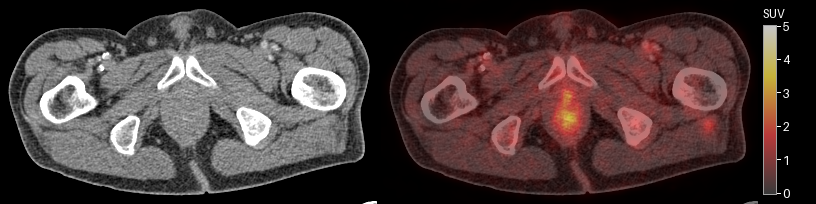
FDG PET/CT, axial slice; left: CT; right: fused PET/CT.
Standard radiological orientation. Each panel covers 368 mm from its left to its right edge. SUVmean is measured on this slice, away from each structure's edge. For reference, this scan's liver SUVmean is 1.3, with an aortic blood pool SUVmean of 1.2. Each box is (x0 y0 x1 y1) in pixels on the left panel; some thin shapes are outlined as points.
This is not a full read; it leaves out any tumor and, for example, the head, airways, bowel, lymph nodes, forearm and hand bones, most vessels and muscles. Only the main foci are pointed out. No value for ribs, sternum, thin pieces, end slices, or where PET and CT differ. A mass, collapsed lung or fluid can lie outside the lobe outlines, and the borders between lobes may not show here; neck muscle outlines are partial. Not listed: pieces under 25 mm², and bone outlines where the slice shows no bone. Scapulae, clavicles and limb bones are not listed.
Pelvic level.
[{"structure": "left gluteus maximus", "location": "(215 119 343 174)", "uptake": "SUVmean about 0.6"}, {"structure": "right gluteus maximus", "location": "(42 132 172 177)", "uptake": "SUVmean about 0.5"}, {"structure": "left iliopsoas", "location": "(281 58 300 74)"}, {"structure": "left hip bone", "location": "(236 107 270 145) and (186 55 219 91)", "uptake": "SUVmean about 1.1"}, {"structure": "right hip bone", "location": "(110 117 139 154) and (157 57 184 89)", "uptake": "SUVmean about 1.1"}]